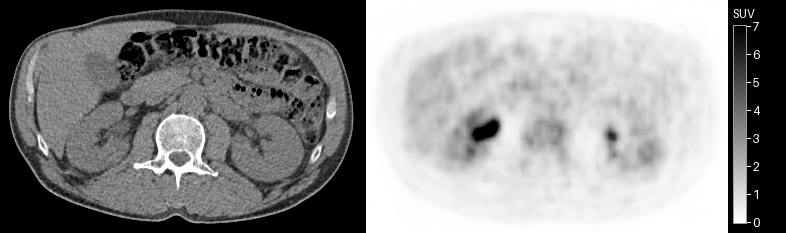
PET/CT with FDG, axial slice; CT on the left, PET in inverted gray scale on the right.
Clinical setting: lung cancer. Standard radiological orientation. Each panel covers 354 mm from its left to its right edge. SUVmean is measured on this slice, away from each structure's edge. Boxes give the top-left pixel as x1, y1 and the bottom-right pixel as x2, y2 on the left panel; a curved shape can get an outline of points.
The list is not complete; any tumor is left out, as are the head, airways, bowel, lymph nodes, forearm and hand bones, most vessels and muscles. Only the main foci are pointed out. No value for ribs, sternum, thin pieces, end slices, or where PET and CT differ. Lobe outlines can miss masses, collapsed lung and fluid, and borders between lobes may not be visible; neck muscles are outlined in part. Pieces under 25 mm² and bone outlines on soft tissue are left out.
The slice passes through the abdomen.
Structures:
- Gallbladder: x1=84 y1=52 x2=117 y2=89; mean SUV 1.5, similar to the liver
- Left kidney: x1=232 y1=118 x2=303 y2=178; mean SUV 2.0, above the liver
- Right kidney: x1=67 y1=102 x2=128 y2=171; mean SUV 2.4, above the liver
- Liver: x1=36 y1=25 x2=128 y2=154; mean SUV 1.6
- Pancreas: x1=144 y1=69 x2=180 y2=89; mean SUV 1.9, above the liver
- Aorta: x1=179 y1=87 x2=203 y2=111; mean SUV 1.6, similar to the liver
- IVC: x1=147 y1=95 x2=163 y2=104
- Left paraspinal muscles: x1=182 y1=176 x2=255 y2=212; mean SUV 0.5
- Right paraspinal muscles: x1=90 y1=172 x2=174 y2=211; mean SUV 0.6
- Left psoas muscle: x1=207 y1=116 x2=228 y2=161; mean SUV 0.6
- Right psoas muscle: x1=133 y1=119 x2=152 y2=157; mean SUV 0.5
- Vertebra: x1=135 y1=115 x2=217 y2=186; mean SUV 2.4
- Right rib: x1=38 y1=133 x2=46 y2=154
- Left rib: x1=312 y1=145 x2=322 y2=160
On PET there is increased uptake at x1=241 y1=130 x2=250 y2=140, in or next to the left kidney (SUV up to 6.4 here). Increased uptake in or close to the right kidney lies at x1=102 y1=147 x2=108 y2=154 and x1=103 y1=118 x2=133 y2=144; highest among them: peak above the display maximum of SUV 7.